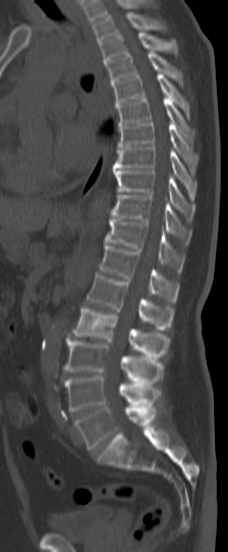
CT, side view through the middle of the spine, bone window.
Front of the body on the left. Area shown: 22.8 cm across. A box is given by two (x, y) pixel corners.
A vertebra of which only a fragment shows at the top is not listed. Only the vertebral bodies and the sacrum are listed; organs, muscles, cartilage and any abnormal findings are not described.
The vertebral bodies shown are:
- T1: (85, 1)-(105, 19) (cut by the top edge)
- T2: (94, 19)-(116, 38)
- T3: (101, 38)-(125, 57)
- T4: (107, 57)-(134, 80)
- T5: (114, 78)-(143, 101)
- T6: (118, 102)-(151, 122)
- T7: (121, 123)-(154, 145)
- T8: (120, 147)-(155, 167)
- T9: (117, 171)-(155, 191)
- T10: (115, 195)-(151, 219)
- T11: (109, 222)-(148, 248)
- T12: (102, 246)-(139, 277)
- L1: (89, 275)-(126, 308)
- L2: (76, 309)-(116, 338)
- L3: (67, 342)-(106, 371)
- L4: (67, 377)-(104, 410)
- L5: (78, 408)-(114, 446)
- Sacrum and coccyx: (98, 426)-(199, 533)